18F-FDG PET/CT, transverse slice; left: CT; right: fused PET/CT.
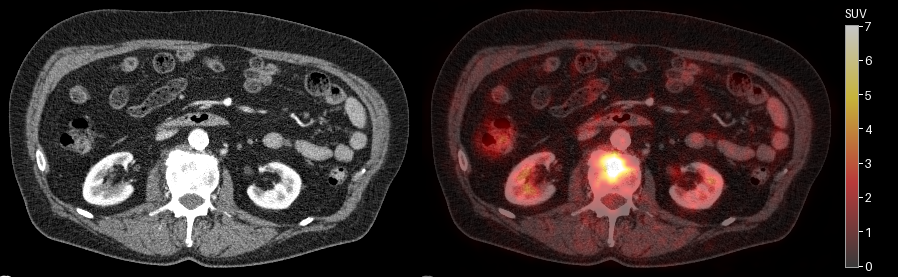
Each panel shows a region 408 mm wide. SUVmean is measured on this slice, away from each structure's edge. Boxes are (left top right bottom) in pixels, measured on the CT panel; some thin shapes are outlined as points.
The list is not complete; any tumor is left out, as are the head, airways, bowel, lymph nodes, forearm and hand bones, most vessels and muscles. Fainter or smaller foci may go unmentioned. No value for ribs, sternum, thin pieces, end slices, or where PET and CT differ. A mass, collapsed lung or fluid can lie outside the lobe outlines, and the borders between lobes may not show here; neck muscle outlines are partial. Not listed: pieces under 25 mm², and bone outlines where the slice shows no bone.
Abdomen.
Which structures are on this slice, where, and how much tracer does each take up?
On this slice:
Left kidney: (247 163 300 208); mean SUV 2.1
Right kidney: (83 152 132 205); mean SUV 2.2
Aorta: (189 129 208 148); mean SUV 1.8
IVC: (157 130 172 139)
Left paraspinal muscles: (195 215 269 253); mean SUV 0.8
Right paraspinal muscles: (103 218 183 253); mean SUV 0.8
Left psoas muscle: (218 172 232 205)
Right psoas muscle: (146 170 160 200); mean SUV 1.1
Vertebra: (166 150 219 245); mean SUV 2.1 outside the focus
Right ribs: (36 149 45 169) and (76 209 91 217)
Left rib: (301 218 313 225)
A focus of increased uptake lies in the spine, at (178 152 208 182); peak above the display maximum of SUV 7.